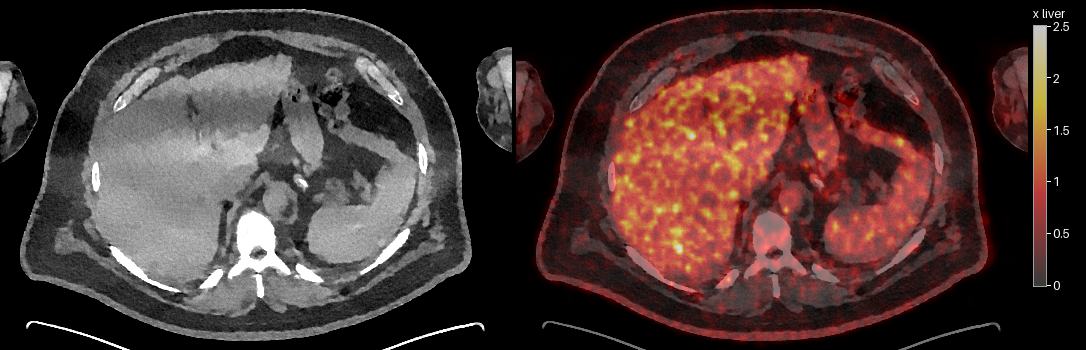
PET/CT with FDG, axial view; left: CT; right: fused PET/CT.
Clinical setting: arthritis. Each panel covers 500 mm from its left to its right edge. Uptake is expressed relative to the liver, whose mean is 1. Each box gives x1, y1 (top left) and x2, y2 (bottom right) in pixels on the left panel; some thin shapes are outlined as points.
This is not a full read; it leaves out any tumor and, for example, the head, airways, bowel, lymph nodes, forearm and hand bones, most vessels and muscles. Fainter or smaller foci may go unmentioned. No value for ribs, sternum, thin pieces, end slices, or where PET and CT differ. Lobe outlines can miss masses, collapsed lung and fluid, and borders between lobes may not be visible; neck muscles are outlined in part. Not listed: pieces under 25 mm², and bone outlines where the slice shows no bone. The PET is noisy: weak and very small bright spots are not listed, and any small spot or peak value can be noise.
The slice passes through the abdomen.
| Structure | Location | Uptake |
|---|---|---|
| liver | x1=100 y1=54 x2=291 y2=279 | mean uptake on this slice 1.0 times the whole liver's mean |
| pancreas | x1=304 y1=163 x2=317 y2=173 and x1=336 y1=195 x2=349 y2=201 | - |
| spleen | x1=308 y1=154 x2=417 y2=262 | mean uptake 0.7 times the liver's |
| stomach | x1=281 y1=79 x2=323 y2=165 | mean uptake 0.8 times the liver's |
| aorta | x1=262 y1=186 x2=287 y2=213 | mean uptake 0.7 times the liver's |
| inferior vena cava | x1=215 y1=177 x2=244 y2=199 | mean uptake 0.9 times the liver's |
| portal and splenic vein | x1=189 y1=139 x2=212 y2=161 and x1=330 y1=174 x2=367 y2=195 | mean uptake 1.0 times the liver's |
| left deep back muscles | x1=264 y1=271 x2=320 y2=305 | mean uptake 0.3 times the liver's |
| right deep back muscles | x1=197 y1=272 x2=254 y2=310 | mean uptake 0.2 times the liver's |
| vertebrae (parts of two levels) | x1=236 y1=211 x2=275 y2=253 and x1=233 y1=254 x2=289 y2=273 and x1=256 y1=277 x2=263 y2=296 | mean uptake 0.6 times the liver's |
| right ribs | x1=114 y1=98 x2=125 y2=111 and x1=92 y1=164 x2=99 y2=191 and outline 112,249 117,249 147,278 180,291 166,290 141,279 124,267 114,256 and x1=200 y1=269 x2=224 y2=287 | - |
| left ribs | x1=389 y1=93 x2=402 y2=105 and x1=418 y1=144 x2=427 y2=174 and outline 405,231 407,231 407,236 400,247 387,259 360,274 377,260 380,254 397,239 398,235 and x1=294 y1=263 x2=322 y2=281 | - |